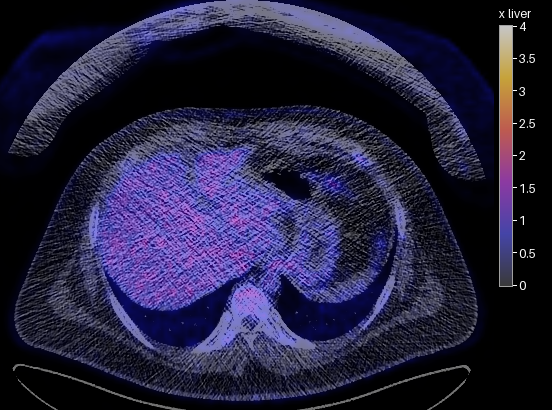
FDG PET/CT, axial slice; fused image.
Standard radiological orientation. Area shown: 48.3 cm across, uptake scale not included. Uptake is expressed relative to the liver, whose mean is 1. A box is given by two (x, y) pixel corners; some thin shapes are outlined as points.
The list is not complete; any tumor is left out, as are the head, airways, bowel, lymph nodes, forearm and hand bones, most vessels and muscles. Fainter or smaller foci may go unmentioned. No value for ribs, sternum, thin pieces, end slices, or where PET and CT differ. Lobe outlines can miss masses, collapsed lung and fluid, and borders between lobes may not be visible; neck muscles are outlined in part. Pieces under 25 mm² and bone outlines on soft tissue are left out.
Level of the lung bases and upper abdomen.
Outlined structures:
Liver: (99, 144)-(289, 307); here 1.0 times the whole liver's mean
Lower lobe of the left lung: outline (394, 234) (395, 250) (383, 289) (369, 312) (349, 332) (330, 339) (308, 339) (294, 333) (285, 324) (278, 304) (281, 276) (286, 276) (311, 299) (328, 302) (349, 299) (364, 290) (384, 266); about 0.4 x liver
Lower lobe of the right lung: outline (107, 274) (130, 299) (158, 310) (180, 308) (212, 293) (228, 280) (237, 279) (230, 286) (211, 332) (189, 345) (170, 345) (147, 335) (130, 318) (116, 298); about 0.5 x liver
Spleen: (310, 270)-(372, 298)
Stomach with its contents: (261, 167)-(340, 285); about 0.5 x liver
Aorta: (261, 271)-(280, 292); about 0.9 x liver
IVC: (221, 260)-(235, 273)
Left paraspinal muscles: (255, 337)-(305, 367); about 0.3 x liver
Right paraspinal muscles: (201, 338)-(246, 368); about 0.2 x liver
Vertebrae (parts of two levels): outline (243, 284) (251, 284) (262, 292) (268, 309) (265, 319) (282, 342) (263, 331) (254, 331) (260, 318) (249, 313) (239, 321) (248, 331) (238, 331) (218, 348) (234, 320) (232, 298) and (246, 335)-(254, 348); about 1.0 x liver
Right ribs: (89, 208)-(97, 237) and outline (110, 295) (116, 298) (140, 336) (151, 347) (138, 339) (121, 320) (110, 302) and outline (228, 311) (231, 318) (216, 348) (194, 353) (194, 348) (215, 330) (224, 313)
Left ribs: (354, 147)-(365, 160) and (395, 200)-(405, 233) and (366, 275)-(394, 325) and outline (271, 309) (278, 313) (290, 331) (313, 343) (314, 347) (295, 347) (284, 343) (269, 320)